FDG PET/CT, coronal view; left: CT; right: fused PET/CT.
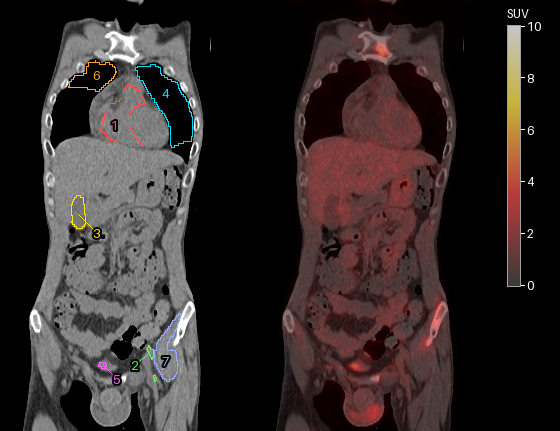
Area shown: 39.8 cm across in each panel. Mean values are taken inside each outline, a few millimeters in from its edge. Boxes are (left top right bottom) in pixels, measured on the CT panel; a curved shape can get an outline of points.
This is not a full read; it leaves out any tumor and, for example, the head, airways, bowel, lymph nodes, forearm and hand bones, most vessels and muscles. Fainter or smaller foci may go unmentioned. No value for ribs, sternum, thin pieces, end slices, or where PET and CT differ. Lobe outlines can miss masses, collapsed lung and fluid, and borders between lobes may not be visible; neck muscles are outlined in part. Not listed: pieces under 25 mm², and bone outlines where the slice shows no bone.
The plane lies in the front part of the trunk.
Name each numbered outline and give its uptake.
1: right ventricle, SUVmean 1.1
2: left iliac or femoral artery
3: gallbladder, SUVmean 1.2
4: left upper lobe, SUVmean 0.4
5: urinary bladder
6: right upper lobe, SUVmean 0.5
7: left iliopsoas, SUVmean 0.8
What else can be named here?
Liver: (54 137 179 226); SUVmean 1.8
Left lower lobe: (172 142 190 160)
Right lower lobe: (51 141 59 147)
Right middle lobe: (51 88 96 140); SUVmean 0.4
Pancreas: (102 189 134 211); SUVmean 0.9
Stomach: (133 171 164 205) and (88 208 108 222); SUVmean 1.8
Myocardium: outline 139,105 148,105 163,114 169,127 169,138 161,147 144,145 135,136 130,126 130,116 135,107; SUVmean 1.4
Right atrium: (90 90 108 117); SUVmean 0.8
Left ventricle: (139 112 165 143); SUVmean 1.3
Left external iliac or femoral vein: (142 352 152 379)
Pulmonary artery: (128 79 141 89)
Left gluteus minimus: (187 320 191 333)
Right iliopsoas: (41 330 61 368); SUVmean 0.8
Left ilium: outline 189,300 194,305 194,310 185,324 182,336 174,346 179,320; SUVmean 2.3
Left pubic bone near the pubic tubercle: (114 375 126 381)
Right ilium: (29 307 40 333); SUVmean 0.8
Sternum: (106 32 138 63)
Right ribs: (76 64 83 68) and (62 81 67 87) and (50 94 55 102) and (46 114 51 126) and (43 141 51 153)
Left ribs: (165 67 172 72) and (180 82 186 91) and (189 99 194 108) and (193 118 197 130) and (189 142 197 158) and (186 169 192 179)
There is a focus of increased uptake in the sternum (peak SUV 4.7 in this picture), at (126 49 131 55).